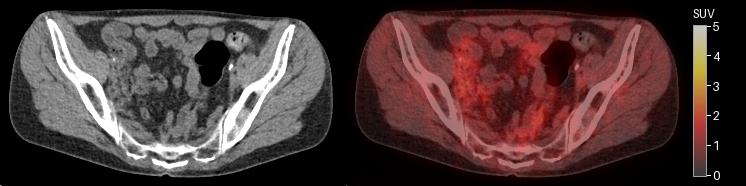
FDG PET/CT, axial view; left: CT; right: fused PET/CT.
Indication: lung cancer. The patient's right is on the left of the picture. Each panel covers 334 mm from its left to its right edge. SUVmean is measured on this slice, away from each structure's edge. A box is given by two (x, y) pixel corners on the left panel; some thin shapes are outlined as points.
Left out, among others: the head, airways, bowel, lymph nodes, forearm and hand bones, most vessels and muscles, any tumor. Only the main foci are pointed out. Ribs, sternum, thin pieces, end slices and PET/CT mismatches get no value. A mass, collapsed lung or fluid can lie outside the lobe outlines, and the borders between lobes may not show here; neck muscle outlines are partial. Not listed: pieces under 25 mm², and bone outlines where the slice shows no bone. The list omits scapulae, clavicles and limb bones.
The slice passes through the pelvis.
Anatomy and uptake:
Left iliac artery: (228, 62)-(234, 70)
Right iliac artery: (110, 57)-(115, 65)
Left iliac vein: (230, 73)-(238, 87)
Right iliac vein: (110, 68)-(118, 79)
Left gluteus maximus: outline (295, 110) (300, 110) (300, 126) (294, 133) (243, 155) (225, 159) (256, 130); SUVmean 0.7
Right gluteus maximus: outline (35, 93) (111, 139) (127, 158) (119, 158) (94, 142) (51, 127) (36, 109); SUVmean 0.7
Left gluteus medius: outline (307, 40) (312, 40) (320, 53) (321, 78) (317, 89) (303, 101) (259, 121) (269, 100) (304, 72); SUVmean 0.9
Right gluteus medius: outline (31, 33) (37, 36) (38, 58) (44, 70) (74, 96) (89, 115) (78, 115) (60, 102) (47, 98) (28, 81) (22, 50) (25, 37); SUVmean 0.9
Left gluteus minimus: outline (296, 33) (306, 37) (300, 70) (272, 93) (270, 90) (289, 64) (290, 42); SUVmean 0.8
Right gluteus minimus: outline (41, 26) (46, 28) (50, 50) (58, 67) (74, 85) (74, 90) (62, 84) (42, 59) (39, 49); SUVmean 0.8
Left iliopsoas: (235, 23)-(284, 84); SUVmean 0.9
Right iliopsoas: (61, 23)-(107, 79); SUVmean 0.8
Left hip bone: outline (292, 24) (294, 28) (284, 74) (262, 99) (245, 134) (223, 150) (223, 133) (229, 111) (240, 100) (245, 88) (271, 69) (283, 35); SUVmean 0.9
Right hip bone: outline (48, 19) (58, 27) (73, 63) (101, 87) (110, 108) (110, 117) (115, 118) (118, 138) (97, 123) (83, 103) (76, 85) (57, 63); SUVmean 0.9
Sacrum: outline (220, 122) (221, 152) (208, 161) (196, 160) (192, 152) (186, 152) (187, 163) (182, 166) (165, 167) (153, 163) (152, 150) (148, 150) (145, 157) (131, 157) (119, 141) (121, 127) (137, 144) (146, 147) (154, 144) (199, 147) (212, 137); SUVmean 0.9